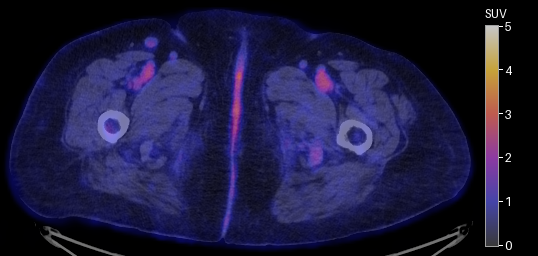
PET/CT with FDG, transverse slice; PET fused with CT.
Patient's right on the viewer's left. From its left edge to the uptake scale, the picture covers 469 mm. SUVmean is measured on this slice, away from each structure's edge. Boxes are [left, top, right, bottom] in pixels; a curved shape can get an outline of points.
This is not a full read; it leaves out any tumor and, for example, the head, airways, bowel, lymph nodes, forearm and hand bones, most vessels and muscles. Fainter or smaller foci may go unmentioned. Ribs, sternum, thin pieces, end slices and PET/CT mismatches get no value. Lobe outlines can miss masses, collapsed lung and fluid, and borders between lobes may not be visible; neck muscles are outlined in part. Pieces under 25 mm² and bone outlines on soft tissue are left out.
Upper thighs.
On this slice:
- Left gluteus maximus: [276, 163, 374, 220]; mean SUV 0.6
- Right gluteus maximus: [89, 157, 175, 207]; mean SUV 0.6
- Left femur: [336, 119, 372, 153]; mean SUV 0.7
- Right femur: [97, 110, 128, 142]; mean SUV 0.9